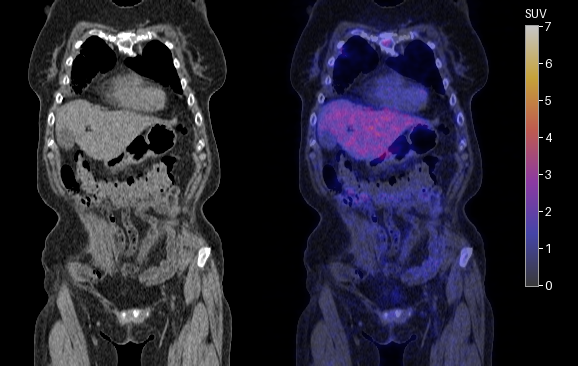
PET/CT with FDG, coronal view; left: CT; right: fused PET/CT.
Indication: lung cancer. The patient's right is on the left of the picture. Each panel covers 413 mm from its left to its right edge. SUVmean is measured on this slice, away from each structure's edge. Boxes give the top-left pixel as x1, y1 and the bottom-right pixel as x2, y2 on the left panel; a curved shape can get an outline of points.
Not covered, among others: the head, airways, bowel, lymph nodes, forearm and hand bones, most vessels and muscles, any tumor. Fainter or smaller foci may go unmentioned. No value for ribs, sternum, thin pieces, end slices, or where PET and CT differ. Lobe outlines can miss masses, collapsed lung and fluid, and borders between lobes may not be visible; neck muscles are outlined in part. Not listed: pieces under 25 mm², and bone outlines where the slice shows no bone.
The plane lies in the front part of the trunk.
Outlined structures:
- Gallbladder: x1=56 y1=128 x2=74 y2=147; SUVmean 1.2
- Liver: x1=55 y1=99 x2=160 y2=159; SUVmean 2.3
- Right middle lobe: x1=71 y1=64 x2=110 y2=93; SUVmean 0.4
- Left upper lobe: x1=125 y1=41 x2=181 y2=93; SUVmean 0.4
- Right upper lobe: x1=74 y1=38 x2=114 y2=67; SUVmean 0.5
- Stomach: x1=104 y1=122 x2=176 y2=168; SUVmean 1.0
- Myocardium: x1=148 y1=86 x2=165 y2=108
- Right ventricle: x1=112 y1=73 x2=154 y2=112; SUVmean 1.2
- Left femoral artery: x1=172 y1=302 x2=173 y2=307
- Left iliopsoas: x1=185 y1=261 x2=197 y2=301; SUVmean 0.8
- Left ilium: x1=197 y1=248 x2=208 y2=267; SUVmean 1.4
- Left pubic bone near the pubic tubercle: x1=133 y1=310 x2=138 y2=316
- Right pubic bone near the pubic tubercle: x1=122 y1=313 x2=124 y2=316
- Sternum: x1=116 y1=32 x2=134 y2=53
- Right ribs: x1=90 y1=30 x2=96 y2=35 and x1=76 y1=41 x2=82 y2=48 and x1=66 y1=58 x2=71 y2=65 and x1=64 y1=77 x2=68 y2=83 and x1=56 y1=94 x2=61 y2=102 and x1=48 y1=114 x2=53 y2=123 and x1=48 y1=139 x2=52 y2=145
- Left ribs: x1=165 y1=43 x2=171 y2=48 and x1=174 y1=60 x2=178 y2=68 and x1=180 y1=79 x2=185 y2=89 and x1=188 y1=94 x2=192 y2=106 and x1=195 y1=114 x2=201 y2=125 and x1=199 y1=139 x2=203 y2=144